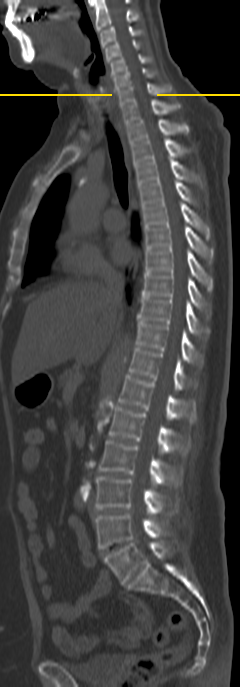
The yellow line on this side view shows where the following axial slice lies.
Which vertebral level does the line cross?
Level: C7.
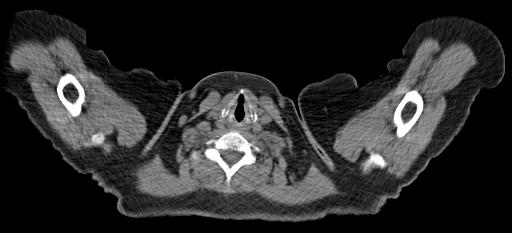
Axial CT, soft-tissue window.
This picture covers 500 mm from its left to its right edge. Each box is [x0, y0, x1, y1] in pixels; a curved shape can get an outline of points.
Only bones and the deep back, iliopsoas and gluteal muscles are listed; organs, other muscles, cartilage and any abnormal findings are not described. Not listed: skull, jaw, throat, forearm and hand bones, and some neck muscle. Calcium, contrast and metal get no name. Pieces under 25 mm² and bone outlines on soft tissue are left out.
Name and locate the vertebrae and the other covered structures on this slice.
C7 vertebra: outline 228,133 242,136 251,144 250,152 254,156 254,161 241,164 228,181 223,167 206,155 206,150 213,148 229,167 239,162 246,155 242,149 215,147 213,141 206,143. Left humerus at [395, 90, 422, 136]. The right humerus is at [57, 74, 83, 115]. Left scapula at [371, 156, 383, 165]. The right scapula is at [93, 137, 100, 141]. Left deep back muscles (part): [235, 165, 263, 189]. Right deep back muscles (part): [194, 161, 222, 184].